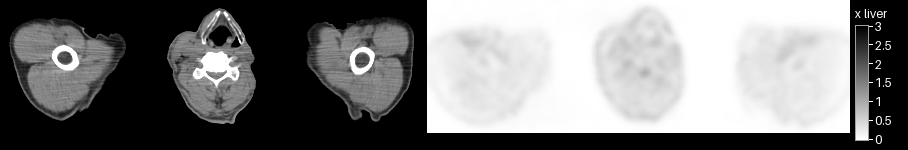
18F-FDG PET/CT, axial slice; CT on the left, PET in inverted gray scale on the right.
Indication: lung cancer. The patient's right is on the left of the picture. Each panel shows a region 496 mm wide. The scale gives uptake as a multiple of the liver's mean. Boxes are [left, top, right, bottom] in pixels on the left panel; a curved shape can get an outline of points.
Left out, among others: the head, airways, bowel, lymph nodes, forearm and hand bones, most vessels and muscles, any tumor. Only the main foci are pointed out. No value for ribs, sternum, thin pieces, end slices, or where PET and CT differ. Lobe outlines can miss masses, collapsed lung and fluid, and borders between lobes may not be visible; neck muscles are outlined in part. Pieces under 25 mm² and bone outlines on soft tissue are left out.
The slice passes through the middle of the neck.
| Structure | Location | Uptake |
|---|---|---|
| left humerus | [350, 47, 374, 74] | mean uptake 0.4 times the liver's |
| right humerus | [52, 45, 78, 70] | mean uptake 0.3 times the liver's |
| cervical vertebrae (parts of two levels) | [209, 53, 220, 59] and [193, 53, 238, 84] | - |